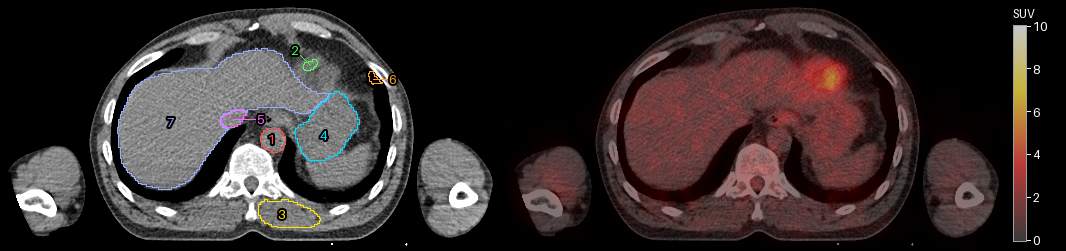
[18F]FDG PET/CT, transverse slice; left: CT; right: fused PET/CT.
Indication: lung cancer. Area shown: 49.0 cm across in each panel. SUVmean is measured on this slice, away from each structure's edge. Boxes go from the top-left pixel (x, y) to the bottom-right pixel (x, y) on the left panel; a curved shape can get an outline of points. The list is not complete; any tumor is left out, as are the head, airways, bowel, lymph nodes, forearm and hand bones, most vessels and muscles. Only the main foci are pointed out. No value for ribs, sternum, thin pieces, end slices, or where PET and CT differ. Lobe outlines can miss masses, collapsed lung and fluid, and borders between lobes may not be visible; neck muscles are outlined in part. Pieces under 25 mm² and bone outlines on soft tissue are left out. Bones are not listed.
Lower chest and upper abdomen.
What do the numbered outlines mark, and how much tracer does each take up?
1: aorta, SUVmean 1.2
2: right ventricle
3: left deep back muscles, SUVmean 0.8
4: stomach, SUVmean 1.8
5: inferior vena cava, SUVmean 1.5
6: left upper lobe
7: liver, SUVmean 1.4
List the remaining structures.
Left lower lobe: outline (374, 84) (384, 85) (391, 113) (387, 156) (376, 183) (360, 197) (347, 201) (309, 200) (292, 189) (278, 170) (288, 142) (293, 151) (290, 157) (293, 175) (311, 190) (320, 193) (347, 191) (374, 172) (383, 150) (383, 119) (377, 109)
Right lower lobe: outline (140, 70) (150, 72) (126, 94) (116, 117) (114, 133) (120, 167) (143, 190) (174, 193) (187, 188) (203, 172) (209, 157) (224, 137) (235, 128) (243, 127) (214, 183) (187, 200) (143, 197) (121, 180) (115, 166) (111, 141) (115, 105) (124, 85)
Right middle lobe: (143, 50) to (182, 70)
Spleen: (306, 144) to (370, 187); SUVmean 1.3
Myocardium: (326, 70) to (333, 76); peak SUV 5.6 in this picture
Right deep back muscles: (181, 199) to (245, 227); SUVmean 0.9